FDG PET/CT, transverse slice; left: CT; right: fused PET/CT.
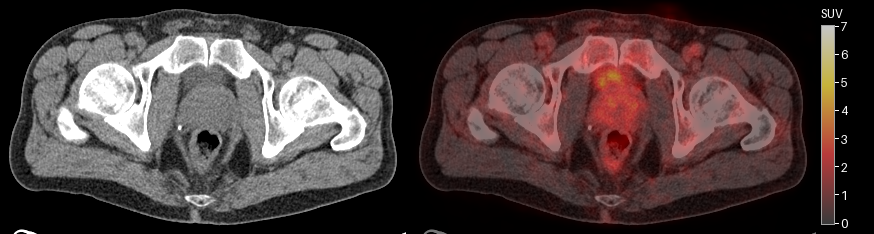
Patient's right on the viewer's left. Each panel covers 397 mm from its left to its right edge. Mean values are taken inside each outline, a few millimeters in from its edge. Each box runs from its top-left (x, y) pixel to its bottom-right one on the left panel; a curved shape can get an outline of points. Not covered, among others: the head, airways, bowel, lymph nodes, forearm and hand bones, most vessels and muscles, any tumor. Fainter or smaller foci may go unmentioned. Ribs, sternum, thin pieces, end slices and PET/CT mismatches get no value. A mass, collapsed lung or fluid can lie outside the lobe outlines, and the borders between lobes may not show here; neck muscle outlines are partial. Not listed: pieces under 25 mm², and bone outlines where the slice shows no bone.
Pelvic level.
| Structure | Location | Uptake |
|---|---|---|
| urinary bladder | (184, 67) to (224, 85) | peak SUV 4.2 in this picture |
| left femoral artery | (283, 43) to (293, 54) | - |
| right femoral artery | (125, 33) to (136, 43) | - |
| left femoral vein | (271, 46) to (282, 60) | - |
| right femoral vein | (136, 38) to (145, 48) | - |
| left gluteus maximus | (226, 147) to (378, 206) | SUVmean 0.5 |
| right gluteus maximus | (31, 138) to (175, 203) | SUVmean 0.4 |
| right gluteus medius | (34, 95) to (59, 132) | SUVmean 0.7 |
| left iliopsoas | (294, 49) to (338, 91) | SUVmean 0.7 |
| right iliopsoas | (92, 35) to (125, 56) | SUVmean 0.6 |
| left acetabulum, ischium and pubic bone | outline (216, 40) (241, 41) (248, 56) (273, 80) (273, 108) (301, 124) (302, 131) (298, 136) (286, 143) (275, 156) (265, 157) (262, 152) (265, 89) (259, 70) (254, 68) (247, 77) (240, 79) (227, 69) (209, 63) (211, 44) | SUVmean 1.5 |
| right hip bone | outline (179, 35) (202, 38) (207, 57) (205, 63) (196, 63) (181, 72) (159, 69) (153, 73) (145, 120) (150, 145) (147, 151) (143, 151) (105, 118) (140, 103) (143, 87) (132, 67) (147, 63) (164, 52) | SUVmean 1.5 |
| coccyx or lowest sacrum | (188, 195) to (212, 205) | - |
| left femur | (279, 75) to (365, 149) | SUVmean 0.7 |
| right femur | (78, 62) to (135, 118) and (58, 108) to (85, 139) | SUVmean 0.6 |